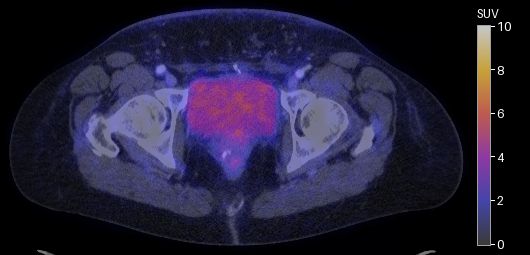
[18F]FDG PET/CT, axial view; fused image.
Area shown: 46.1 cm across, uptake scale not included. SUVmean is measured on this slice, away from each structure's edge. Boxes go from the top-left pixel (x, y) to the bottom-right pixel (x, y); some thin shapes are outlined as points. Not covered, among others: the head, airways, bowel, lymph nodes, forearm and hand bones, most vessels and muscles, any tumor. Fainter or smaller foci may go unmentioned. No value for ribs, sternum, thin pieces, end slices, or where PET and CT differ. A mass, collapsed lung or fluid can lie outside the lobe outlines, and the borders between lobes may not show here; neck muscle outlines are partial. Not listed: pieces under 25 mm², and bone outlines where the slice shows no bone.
Pelvic level.
Anatomy and uptake:
- Urinary bladder: (187, 78) to (280, 136); peak SUV 5.5 in this picture
- Left external iliac or femoral artery: (296, 69) to (304, 77)
- Right femoral artery: (156, 64) to (164, 74)
- Left external iliac or femoral vein: (287, 75) to (298, 88)
- Right external iliac or femoral vein: (164, 73) to (175, 85)
- Left gluteus maximus: (255, 152) to (383, 217); SUVmean about 0.8
- Right gluteus maximus: (81, 153) to (209, 215); SUVmean about 0.8
- Left iliopsoas: (309, 66) to (345, 92); SUVmean about 1.1
- Right iliopsoas: (122, 66) to (154, 88); SUVmean about 0.9
- Left acetabulum, superior pubic ramus and ischium: (281, 90) to (328, 172); SUVmean about 1.2
- Right acetabulum, superior pubic ramus and ischium: outline (161, 89) (188, 89) (186, 105) (175, 118) (172, 136) (174, 168) (159, 162) (138, 143) (139, 138) (155, 135) (169, 123) (169, 107) (162, 106) (155, 98) (156, 90); SUVmean about 1.2
- Coccyx or lowest sacrum: (227, 204) to (240, 214)
- Left femur: (300, 97) to (349, 145) and (354, 125) to (374, 154); SUVmean about 0.7
- Right femur: (86, 95) to (166, 156); SUVmean about 0.8
Increased uptake in or close to the urinary bladder lies at (193, 84) to (267, 127) and (234, 128) to (241, 136); brightest of these: peak SUV 5.5 in this picture.